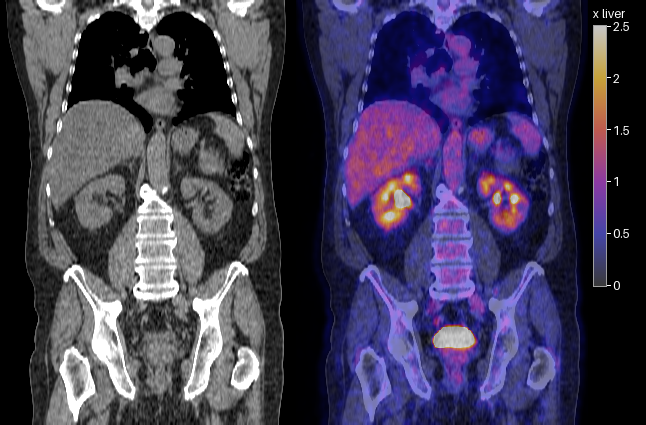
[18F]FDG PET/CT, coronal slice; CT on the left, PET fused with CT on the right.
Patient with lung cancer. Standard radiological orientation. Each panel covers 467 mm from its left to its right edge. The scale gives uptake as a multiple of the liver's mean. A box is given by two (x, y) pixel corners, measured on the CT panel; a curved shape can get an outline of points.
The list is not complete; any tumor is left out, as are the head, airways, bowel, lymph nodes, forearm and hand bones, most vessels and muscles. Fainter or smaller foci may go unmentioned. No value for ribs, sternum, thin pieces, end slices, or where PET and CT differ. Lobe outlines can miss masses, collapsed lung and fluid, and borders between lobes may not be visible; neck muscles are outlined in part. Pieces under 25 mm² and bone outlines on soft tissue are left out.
The plane lies in the middle of the trunk.
Structures:
Left adrenal gland: (175, 159)-(180, 174)
Right adrenal gland: (121, 159)-(132, 171)
Urinary bladder: (145, 334)-(169, 343); peak above 2.5 times the liver's mean, the top of the scale
Left kidney: (181, 175)-(232, 233); mean uptake 1.4 times the liver's
Right kidney: (75, 175)-(124, 230); mean uptake 1.7 times the liver's
Liver: (49, 100)-(142, 208); mean uptake on this slice 1.1 times the whole liver's mean
Left lower lobe: (173, 100)-(235, 124); mean uptake 0.2 times the liver's
Right lower lobe: outline (79, 91) (100, 91) (101, 94) (109, 94) (110, 91) (112, 94) (116, 94) (117, 91) (132, 91) (132, 102) (137, 103) (147, 112) (147, 115) (152, 119) (151, 127) (145, 130) (142, 119) (135, 115) (134, 111) (129, 111) (120, 102) (112, 102) (111, 99) (79, 99) (78, 102) (68, 105) (70, 94) (78, 94); mean uptake 0.5 times the liver's
Right middle lobe: (72, 78)-(116, 93); mean uptake 0.3 times the liver's
Left upper lobe: (158, 12)-(229, 102); mean uptake 0.3 times the liver's
Right upper lobe: (73, 12)-(147, 80); mean uptake 0.3 times the liver's
Pancreas: (205, 156)-(222, 174); mean uptake 0.3 times the liver's
Spleen: (208, 112)-(244, 155) and (200, 162)-(205, 171); mean uptake 0.9 times the liver's
Stomach: (172, 128)-(197, 152); mean uptake 1.0 times the liver's
Left atrium: (139, 87)-(172, 111); mean uptake 0.8 times the liver's
Aorta: (147, 131)-(166, 186) and (155, 37)-(174, 55); mean uptake 0.9 times the liver's
Left iliac vein: (174, 294)-(186, 311)
Inferior vena cava: (142, 131)-(144, 136)
Portal and splenic vein: (202, 147)-(208, 155)
Pulmonary artery: (160, 59)-(177, 74) and (118, 75)-(140, 86); mean uptake 0.7 times the liver's
Left gluteus medius: (233, 275)-(262, 349); mean uptake 0.4 times the liver's
Right gluteus medius: (50, 284)-(79, 355); mean uptake 0.4 times the liver's
Left gluteus minimus: (219, 294)-(235, 343); mean uptake 0.5 times the liver's
Right gluteus minimus: (74, 291)-(94, 346); mean uptake 0.4 times the liver's
Left psoas: (172, 212)-(201, 283); mean uptake 0.3 times the liver's
Left iliopsoas: (198, 272)-(226, 299); mean uptake 0.3 times the liver's
Right iliopsoas: (85, 219)-(135, 302); mean uptake 0.3 times the liver's
Left ilium, acetabulum and ischium: outline (232, 262) (240, 262) (240, 265) (246, 269) (247, 274) (237, 274) (233, 278) (232, 283) (229, 284) (228, 290) (219, 303) (217, 318) (222, 343) (220, 352) (212, 359) (206, 386) (200, 393) (196, 393) (192, 399) (185, 399) (184, 387) (191, 377) (201, 330) (201, 319) (199, 312) (195, 308) (195, 303) (197, 300) (211, 300) (212, 297) (216, 296) (225, 283); mean uptake 0.5 times the liver's
Right ilium, acetabulum and ischium: outline (72, 266) (78, 266) (81, 269) (91, 293) (99, 297) (103, 303) (118, 303) (119, 311) (114, 321) (124, 359) (124, 368) (130, 383) (134, 387) (133, 399) (128, 399) (127, 396) (119, 393) (117, 387) (114, 386) (108, 366) (105, 365) (104, 361) (101, 361) (98, 353) (93, 349) (94, 309) (73, 277) (68, 277) (67, 280) (64, 280) (65, 272) (67, 269) (71, 269); mean uptake 0.5 times the liver's
Sacrum: (137, 291)-(174, 299)
Left femur: (232, 347)-(258, 390); mean uptake 0.2 times the liver's
Right femur: (59, 347)-(94, 421); mean uptake 0.4 times the liver's
Left humerus: (228, 0)-(254, 8)
Right humerus: (37, 0)-(65, 11); mean uptake 0.3 times the liver's
Left scapula: (228, 3)-(246, 15); mean uptake 0.4 times the liver's
Vertebrae (parts of six levels): (123, 0)-(171, 15) and (139, 19)-(155, 30) and (141, 191)-(169, 211) and (136, 216)-(173, 236) and (136, 241)-(175, 261) and (136, 266)-(175, 286); mean uptake 0.8 times the liver's
Right ribs: (114, 0)-(120, 5) and (88, 16)-(97, 24) and (75, 34)-(80, 43) and (73, 50)-(77, 58) and (70, 66)-(73, 74) and (67, 84)-(70, 93) and (62, 100)-(66, 111) and (57, 122)-(61, 130) and (48, 147)-(51, 158) and (47, 184)-(49, 196)
Left ribs: (175, 0)-(179, 5) and (157, 12)-(161, 21) and (193, 12)-(204, 21) and (214, 31)-(219, 40) and (220, 47)-(224, 55) and (224, 62)-(228, 71) and (227, 78)-(232, 86) and (232, 94)-(236, 102) and (237, 112)-(241, 124) and (248, 137)-(251, 146) and (254, 169)-(257, 177) and (253, 203)-(257, 211)
On PET there is increased uptake at (137, 325)-(178, 346), in or next to the urinary bladder (peak above 2.5 times the liver's mean, the top of the scale). Increased uptake in or close to the left kidney lies at (197, 194)-(204, 202), (209, 184)-(213, 190) and (214, 194)-(223, 202); highest among them: peak above 2.5 times the liver's mean, the top of the scale. Increased uptake in or close to the right kidney lies at (85, 181)-(114, 208), (87, 212)-(102, 221) and (109, 175)-(114, 180); brightest of these: peak above 2.5 times the liver's mean, the top of the scale.